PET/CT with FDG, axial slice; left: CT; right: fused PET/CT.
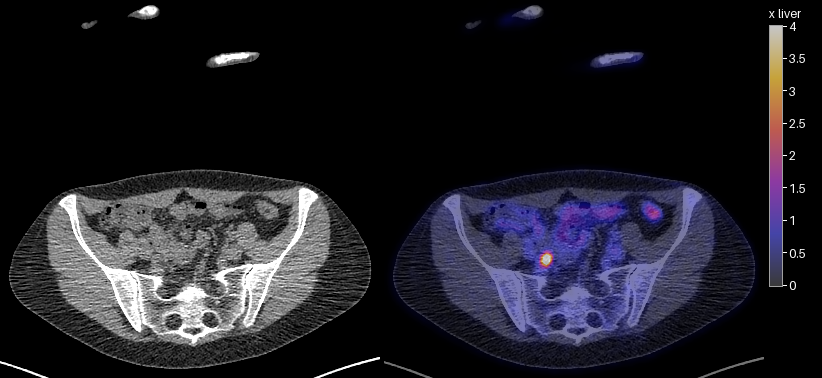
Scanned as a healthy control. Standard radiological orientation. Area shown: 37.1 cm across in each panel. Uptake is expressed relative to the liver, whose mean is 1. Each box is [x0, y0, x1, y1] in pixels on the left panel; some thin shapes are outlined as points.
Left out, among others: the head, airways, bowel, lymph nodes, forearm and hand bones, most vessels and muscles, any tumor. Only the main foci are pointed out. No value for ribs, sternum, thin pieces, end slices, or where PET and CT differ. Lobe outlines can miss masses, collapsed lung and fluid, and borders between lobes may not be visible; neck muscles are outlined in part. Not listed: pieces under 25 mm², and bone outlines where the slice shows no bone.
Pelvis.
[{"structure": "left iliac artery", "location": "[228, 231, 233, 238]"}, {"structure": "right iliac artery", "location": "[137, 236, 147, 244]"}, {"structure": "left iliac vein", "location": "[225, 244, 241, 260]"}, {"structure": "right iliac vein", "location": "[139, 245, 152, 258]"}, {"structure": "right paraspinal muscles", "location": "[165, 335, 187, 341]"}, {"structure": "left gluteus maximus", "location": "outline 308,278 315,278 315,284 304,300 270,323 259,326 260,315 268,302", "uptake": "about 0.2 x liver"}, {"structure": "right gluteus maximus", "location": "outline 59,279 71,282 108,305 144,338 139,340 117,334 98,318 80,309 63,295 57,283", "uptake": "about 0.2 x liver"}, {"structure": "left gluteus medius", "location": "[270, 210, 329, 294]", "uptake": "about 0.2 x liver"}, {"structure": "right gluteus medius", "location": "outline 54,219 71,246 112,288 113,300 99,297 52,267 46,231 49,221", "uptake": "about 0.3 x liver"}, {"structure": "right gluteus minimus", "location": "[60, 213, 82, 254]"}, {"structure": "left iliopsoas muscle", "location": "outline 294,203 298,205 298,226 292,238 272,257 257,260 234,240 233,233 242,224 253,225 260,241 272,238 285,226", "uptake": "about 0.2 x liver"}, {"structure": "right iliopsoas muscle", "location": "[80, 221, 138, 266]", "uptake": "about 0.3 x liver"}, {"structure": "left iliac bone", "location": "outline 302,187 312,190 316,198 307,210 301,235 270,278 252,324 245,326 248,265 272,261 290,243 299,226 299,190", "uptake": "about 0.5 x liver"}, {"structure": "right iliac bone", "location": "outline 68,195 75,195 79,227 90,249 111,267 135,275 141,316 139,331 120,307 105,271 80,246 68,211 60,204", "uptake": "about 0.5 x liver"}, {"structure": "sacrum", "location": "[136, 265, 247, 343]", "uptake": "about 0.5 x liver"}]
There is also increased uptake at [156, 252, 168, 266] (peak above the display maximum of 4 x liver), outside the named organs.